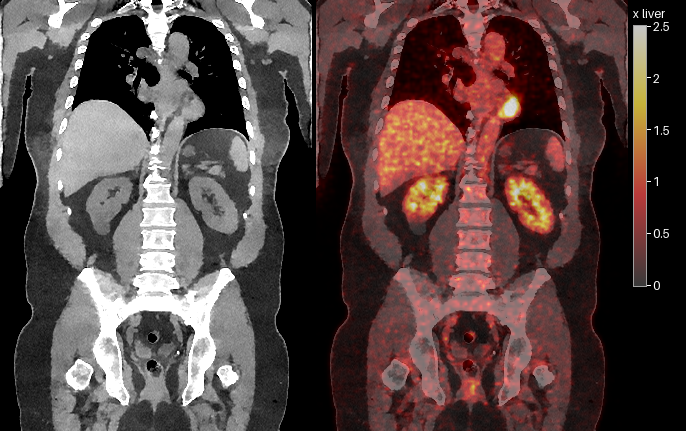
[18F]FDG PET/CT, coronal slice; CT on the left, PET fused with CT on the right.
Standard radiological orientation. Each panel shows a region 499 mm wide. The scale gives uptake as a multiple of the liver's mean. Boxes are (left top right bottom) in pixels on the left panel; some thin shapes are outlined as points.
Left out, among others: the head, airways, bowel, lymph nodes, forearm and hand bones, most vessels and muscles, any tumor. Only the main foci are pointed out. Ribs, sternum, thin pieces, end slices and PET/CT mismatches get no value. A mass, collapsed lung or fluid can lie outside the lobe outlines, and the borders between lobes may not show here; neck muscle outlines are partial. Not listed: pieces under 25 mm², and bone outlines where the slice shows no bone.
The plane lies in the middle of the trunk.
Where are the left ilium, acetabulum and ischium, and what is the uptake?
Outline 224,267 228,267 234,275 234,279 224,287 209,311 209,334 214,342 215,356 209,368 204,371 201,393 187,404 182,405 182,392 188,381 189,354 194,339 194,327 187,323 192,314 192,304 193,302 202,301 208,296 220,278; mean uptake 0.3 times the liver's.
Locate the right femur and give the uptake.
At (65 359 92 389); mean uptake 0.1 times the liver's.
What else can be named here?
Left upper lobe: (170 15 242 105); mean uptake 0.2 times the liver's
Left gluteus medius: (216 281 248 364); mean uptake 0.3 times the liver's
Right ilium, acetabulum and ischium: outline 83,267 89,267 90,274 104,300 109,304 116,301 115,311 118,317 118,324 114,329 114,334 120,351 120,379 128,395 127,404 122,404 118,398 108,393 105,386 107,376 95,360 91,349 100,330 100,320 93,297 83,282 76,278; mean uptake 0.3 times the liver's
Left gluteus minimus: (216 334 226 355)
Right scapula: (48 0 76 26); mean uptake 0.3 times the liver's
Liver: (60 99 146 195); here 1.1 times the whole liver's mean
Left scapula: outline 236,0 254,0 252,1 251,8 263,17 263,24 261,26 253,25 250,19 250,12 240,0; mean uptake 0.3 times the liver's
Right iliopsoas: (96 271 119 295); mean uptake 0.2 times the liver's
Right gluteus minimus: outline 94,311 98,319 98,330 91,348 88,353 84,355 88,341 94,333 92,325
Right adrenal gland: (131 165 139 173)
Left atrium: (147 86 175 106)
Right ribs: (118 1 134 13) and (91 17 100 25) and (143 17 146 24) and (82 32 88 39) and (77 46 85 53) and (75 59 81 69) and (70 76 76 86) and (65 96 72 108) and (59 119 65 133) and (57 149 60 159) and (58 180 61 189) and (68 207 70 213)
Sacrum: (117 294 191 319); mean uptake 0.4 times the liver's
Left ribs: (168 15 176 23) and (213 20 223 26) and (225 34 232 40) and (230 45 237 54) and (232 60 240 69) and (238 77 245 88) and (242 97 248 108) and (246 121 252 138) and (250 151 254 164) and (250 186 254 194) and (243 214 246 216)
Myocardium: (183 100 203 118); over 2.5 x liver, where the scale ends
Right kidney: (86 176 131 233); mean uptake 1.4 times the liver's
Left psoas: (174 199 201 276); mean uptake 0.2 times the liver's
Pancreas: (208 165 224 176); mean uptake 0.7 times the liver's
Left iliopsoas: (195 277 211 291)
Vertebrae (parts of 11 levels): (132 0 181 15) and (147 16 167 33) and (149 34 165 46) and (156 47 162 50) and (152 159 158 161) and (151 165 157 168) and (145 172 163 181) and (144 184 172 200) and (140 207 174 225) and (141 230 174 248) and (140 251 174 270) and (133 272 177 293); mean uptake 0.6 times the liver's
Left femur: (217 365 237 386); mean uptake 0.2 times the liver's
Right gluteus maximus: (55 390 76 430) and (54 345 60 363); mean uptake 0.2 times the liver's
Spleen: (229 136 247 170); mean uptake 0.7 times the liver's
Portal and splenic vein: (196 160 209 165)
Right lower lobe: outline 127,85 134,89 138,99 153,106 151,113 148,114 153,120 153,125 148,131 148,135 137,120 116,101 111,99 94,98 93,96 92,98 77,101 72,108 73,99 77,91 90,89 91,87 125,87 and (146 66 158 83); mean uptake 0.4 times the liver's
Left adrenal gland: (182 166 191 175)
Right gluteus medius: (55 281 89 363); mean uptake 0.3 times the liver's
Right middle lobe: (77 75 127 90); mean uptake 0.2 times the liver's
Stomach: (182 144 195 155)
Left gluteus maximus: (228 334 252 430); mean uptake 0.2 times the liver's
Right upper lobe: (79 14 150 75); mean uptake 0.2 times the liver's
Left lower lobe: outline 191,81 208,95 221,97 242,106 248,136 237,128 220,125 199,128 185,135 187,125 198,121 207,113 206,102 191,86; mean uptake 0.1 times the liver's
Left kidney: (189 176 237 233); mean uptake 1.5 times the liver's
Right psoas: (115 202 142 275); mean uptake 0.2 times the liver's
Aorta: (161 117 182 165) and (168 31 188 60); mean uptake 0.9 times the liver's
Increased uptake in or close to the left kidney lies at (196 182 211 201), (217 201 221 205) and (225 215 229 219); highest among them: peak over 2.5 x liver, where the scale ends. Increased uptake in or close to the right kidney lies at (94 202 99 209), (102 182 109 191) and (114 195 123 199); brightest of these: peak over 2.5 x liver, where the scale ends.